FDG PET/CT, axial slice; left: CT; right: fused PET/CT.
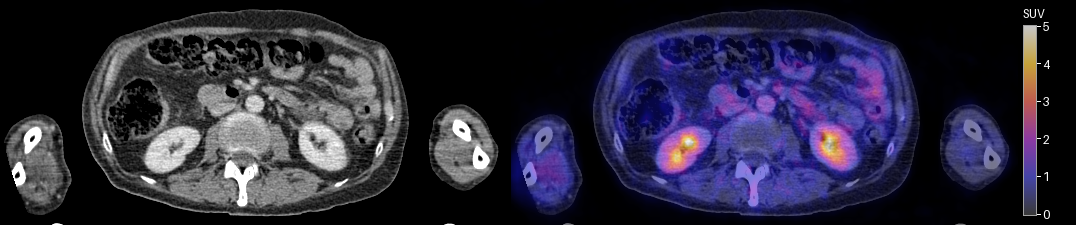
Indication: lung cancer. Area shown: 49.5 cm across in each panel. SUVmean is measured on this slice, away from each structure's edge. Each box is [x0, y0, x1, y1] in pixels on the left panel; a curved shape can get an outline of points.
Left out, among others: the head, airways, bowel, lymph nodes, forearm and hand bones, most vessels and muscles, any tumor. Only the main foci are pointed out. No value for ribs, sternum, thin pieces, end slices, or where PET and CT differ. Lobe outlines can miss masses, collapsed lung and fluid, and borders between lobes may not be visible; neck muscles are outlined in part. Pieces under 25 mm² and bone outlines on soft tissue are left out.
Abdominal level.
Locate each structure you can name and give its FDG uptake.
Structures:
- Left kidney: [298, 122, 347, 170]; SUVmean about 2.4
- Right kidney: [144, 126, 199, 172]; SUVmean about 2.5
- Aorta: [244, 94, 263, 112]; SUVmean about 1.6
- Inferior vena cava: [211, 102, 233, 115]
- Left deep back muscles: [249, 173, 311, 204]; SUVmean about 0.9
- Right deep back muscles: [172, 173, 236, 202]; SUVmean about 0.8
- Left psoas: [272, 126, 288, 159]; SUVmean about 0.7
- Right psoas: [204, 126, 214, 159]
- Vertebrae (parts of two levels): [224, 160, 233, 176] and [254, 163, 257, 173] and [229, 165, 253, 206]
- Right ribs: [103, 131, 111, 152] and [143, 176, 154, 182]
- Left ribs: [377, 143, 382, 155] and [335, 179, 346, 186]
Increased uptake in or close to the left kidney lies at [312, 136, 323, 153]; peak over SUV 5, where the scale ends. On PET there is increased uptake at [163, 153, 168, 160] and [172, 137, 183, 147], in or next to the right kidney (highest among them: peak over SUV 5, where the scale ends).